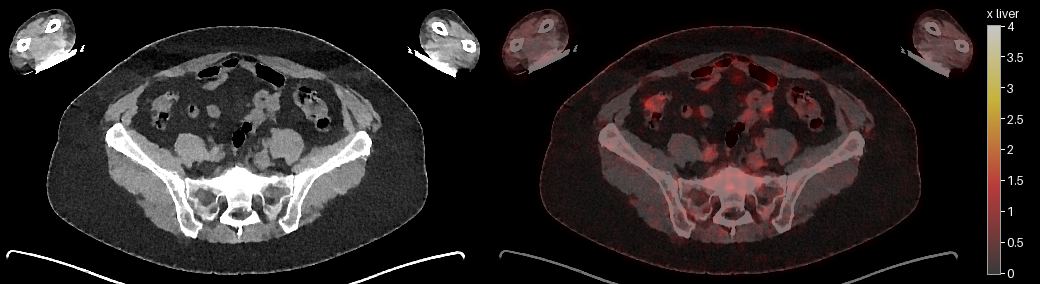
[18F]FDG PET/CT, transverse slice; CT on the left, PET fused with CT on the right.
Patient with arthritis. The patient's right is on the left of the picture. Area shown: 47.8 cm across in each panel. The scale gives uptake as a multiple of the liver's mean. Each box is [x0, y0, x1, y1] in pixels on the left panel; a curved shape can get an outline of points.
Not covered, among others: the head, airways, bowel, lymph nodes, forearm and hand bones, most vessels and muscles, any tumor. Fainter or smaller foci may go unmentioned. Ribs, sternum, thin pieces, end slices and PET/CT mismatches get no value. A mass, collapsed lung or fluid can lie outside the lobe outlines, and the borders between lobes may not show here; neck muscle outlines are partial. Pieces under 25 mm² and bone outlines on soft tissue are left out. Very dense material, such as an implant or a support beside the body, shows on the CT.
The slice passes through the pelvis.
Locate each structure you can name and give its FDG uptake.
[{"structure": "left iliac artery", "location": "[262, 139, 268, 146]"}, {"structure": "right iliac artery", "location": "[210, 147, 217, 152]"}, {"structure": "left iliac vein", "location": "[255, 153, 272, 167]"}, {"structure": "right iliac vein", "location": "[205, 151, 218, 161]"}, {"structure": "left deep back muscles", "location": "[245, 224, 275, 240]", "uptake": "mean uptake 0.3 times the liver's"}, {"structure": "right deep back muscles", "location": "[204, 222, 234, 241]", "uptake": "mean uptake 0.4 times the liver's"}, {"structure": "left gluteus maximus", "location": "[309, 214, 320, 221]"}, {"structure": "right gluteus maximus", "location": "[135, 201, 175, 232]", "uptake": "mean uptake 0.2 times the liver's"}, {"structure": "left gluteus medius", "location": "[305, 157, 365, 210]", "uptake": "mean uptake 0.2 times the liver's"}, {"structure": "right gluteus medius", "location": "[107, 151, 172, 210]", "uptake": "mean uptake 0.2 times the liver's"}, {"structure": "left iliopsoas", "location": "[269, 130, 352, 169]", "uptake": "mean uptake 0.2 times the liver's"}, {"structure": "right iliopsoas", "location": "[132, 133, 206, 172]", "uptake": "mean uptake 0.2 times the liver's"}, {"structure": "left ilium", "location": "outline 359,130 371,137 368,155 349,159 316,176 301,201 297,229 284,232 279,219 287,213 296,174 325,164 340,153", "uptake": "mean uptake 0.3 times the liver's"}, {"structure": "right ilium", "location": "outline 116,122 123,125 132,141 159,167 183,180 184,198 194,220 201,225 197,235 182,232 175,202 164,180 107,143 105,134", "uptake": "mean uptake 0.3 times the liver's"}, {"structure": "sacrum", "location": "[185, 167, 292, 236]", "uptake": "mean uptake 0.5 times the liver's"}]